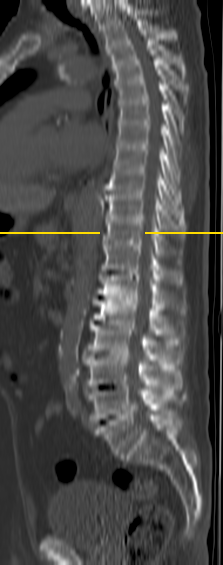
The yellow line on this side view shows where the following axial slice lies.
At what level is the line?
The line crosses the T11 vertebral body.
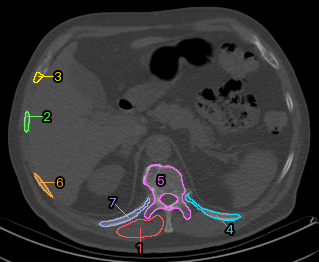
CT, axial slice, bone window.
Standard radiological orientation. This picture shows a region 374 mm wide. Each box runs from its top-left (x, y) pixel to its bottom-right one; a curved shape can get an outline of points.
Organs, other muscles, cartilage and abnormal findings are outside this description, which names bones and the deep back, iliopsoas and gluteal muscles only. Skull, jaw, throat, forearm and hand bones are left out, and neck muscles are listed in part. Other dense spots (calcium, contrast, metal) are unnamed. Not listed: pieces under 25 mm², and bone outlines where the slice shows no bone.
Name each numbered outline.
1: right deep back muscles
2: right 9th rib
3: right 8th rib
4: left 11th rib
5: T11 vertebra
6: right 10th rib
7: right 11th rib
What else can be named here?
Part of T10: (165, 211) to (172, 232)
Left 8th rib: (269, 58) to (277, 65)
Left 9th rib: (286, 94) to (292, 110)
Left 10th rib: (279, 154) to (292, 180)
Left deep back muscles: (173, 214) to (219, 235)